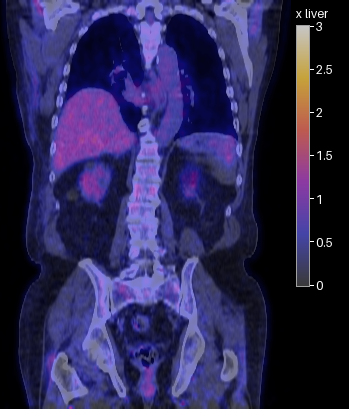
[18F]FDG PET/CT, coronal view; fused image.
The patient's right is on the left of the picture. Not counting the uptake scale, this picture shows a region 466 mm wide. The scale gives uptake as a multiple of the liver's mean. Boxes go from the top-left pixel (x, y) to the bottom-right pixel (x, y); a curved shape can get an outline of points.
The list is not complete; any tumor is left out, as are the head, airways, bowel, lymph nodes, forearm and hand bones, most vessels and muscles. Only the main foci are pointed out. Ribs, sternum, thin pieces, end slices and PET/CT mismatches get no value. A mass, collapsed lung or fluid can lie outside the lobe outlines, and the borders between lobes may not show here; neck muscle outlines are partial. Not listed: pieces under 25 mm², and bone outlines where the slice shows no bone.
The plane lies in the back part of the trunk.
Right adrenal gland: (115, 153) to (119, 158). Left kidney: (185, 187) to (193, 196). Right kidney, (80, 162) to (110, 199), mean uptake 0.9 times the liver's. Liver (54, 87) to (134, 177): here 1.1 times the whole liver's mean. The left lower lobe is at (166, 37) to (236, 139), mean uptake 0.3 times the liver's. Right lower lobe, (67, 53) to (141, 130), mean uptake 0.4 times the liver's. Left upper lobe (167, 16) to (217, 55): mean uptake 0.3 times the liver's. Right upper lobe, (71, 16) to (139, 74), mean uptake 0.3 times the liver's. Spleen (177, 134) to (236, 183): mean uptake 0.6 times the liver's. Aorta (157, 44) to (183, 146): mean uptake 0.7 times the liver's. The left gluteus maximus is at (238, 331) to (240, 336). The left gluteus medius is at (194, 265) to (239, 346), mean uptake 0.3 times the liver's. Right gluteus medius (48, 269) to (89, 355): mean uptake 0.4 times the liver's. Left gluteus minimus: (205, 328) to (208, 333). Right gluteus minimus: outline (86, 312) (91, 312) (91, 317) (85, 336) (78, 349) (74, 349) (73, 352) (67, 352) (73, 337) (80, 330). Left psoas (161, 200) to (173, 246): mean uptake 0.5 times the liver's. The right psoas is at (111, 200) to (125, 264), mean uptake 0.4 times the liver's. The left ilium, acetabulum and ischium are at (172, 256) to (204, 396), mean uptake 0.5 times the liver's. Right ilium, acetabulum and ischium, outline (81, 259) (90, 259) (94, 268) (101, 275) (105, 275) (108, 278) (107, 299) (110, 314) (109, 317) (105, 318) (104, 327) (113, 353) (116, 374) (124, 387) (125, 396) (119, 396) (108, 372) (103, 371) (102, 367) (98, 367) (92, 353) (88, 349) (84, 349) (83, 346) (92, 324) (95, 308) (95, 290) (89, 275) (86, 274) (83, 268) (79, 268) (78, 262), mean uptake 0.5 times the liver's. The sacrum is at (108, 275) to (181, 311), mean uptake 0.7 times the liver's. The left clavicle is at (202, 0) to (215, 2). Left femur (221, 350) to (236, 383): mean uptake 0.2 times the liver's. Right femur, (51, 353) to (86, 405) and (84, 350) to (96, 361), mean uptake 0.3 times the liver's. The left humerus is at (235, 0) to (253, 11). Right humerus at (37, 0) to (56, 8). The left scapula is at outline (222, 0) (234, 0) (236, 5) (246, 12) (247, 55) (251, 66) (250, 86) (243, 53) (237, 40) (235, 25) (228, 18) (216, 15) (216, 3) (219, 6), mean uptake 0.4 times the liver's. Right scapula, (43, 0) to (77, 30), mean uptake 0.5 times the liver's. The vertebrae (parts of 13 levels) are at (136, 0) to (161, 8) and (130, 6) to (143, 18) and (155, 6) to (170, 18) and (141, 22) to (160, 40) and (141, 41) to (159, 52) and (144, 53) to (154, 65) and (141, 125) to (148, 130) and (141, 134) to (153, 143) and (137, 144) to (159, 158) and (134, 162) to (160, 180) and (130, 181) to (159, 202) and (126, 203) to (157, 221) and (128, 222) to (157, 243) and (128, 244) to (165, 258) and (141, 259) to (144, 261) and (153, 262) to (174, 277) and (120, 265) to (138, 277) and (138, 275) to (147, 280), mean uptake 0.8 times the liver's. The right ribs are at (92, 6) to (129, 18) and (135, 25) to (139, 30) and (79, 28) to (86, 36) and (70, 44) to (75, 55) and (64, 66) to (69, 74) and (59, 84) to (66, 93) and (56, 97) to (61, 105) and (51, 116) to (56, 127) and (51, 144) to (54, 155) and (50, 172) to (53, 180) and (56, 203) to (58, 208). Left ribs: (171, 6) to (203, 21) and (161, 25) to (165, 30) and (208, 28) to (215, 36) and (218, 50) to (224, 58) and (224, 69) to (228, 80) and (226, 87) to (232, 96) and (231, 103) to (236, 111) and (234, 119) to (238, 130) and (237, 144) to (241, 155) and (237, 175) to (241, 183) and (226, 206) to (230, 214).